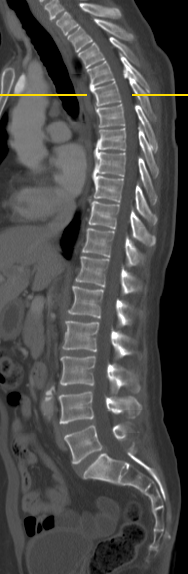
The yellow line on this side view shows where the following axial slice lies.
The slice is at T5.
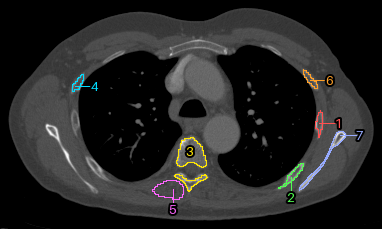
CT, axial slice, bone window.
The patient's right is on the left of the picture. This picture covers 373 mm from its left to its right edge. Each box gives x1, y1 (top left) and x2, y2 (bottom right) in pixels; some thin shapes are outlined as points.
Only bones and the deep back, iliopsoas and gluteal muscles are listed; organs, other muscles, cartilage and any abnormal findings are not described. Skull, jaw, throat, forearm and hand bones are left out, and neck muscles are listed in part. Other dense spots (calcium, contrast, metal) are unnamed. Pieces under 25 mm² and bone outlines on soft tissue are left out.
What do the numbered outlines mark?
1: left rib 4
2: left rib 5
3: T5
4: right rib 3
5: right paraspinal muscles
6: left rib 3
7: left scapula
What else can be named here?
Left rib 2: x1=261 y1=44 x2=280 y2=54
Right rib 2: x1=103 y1=50 x2=125 y2=62
Right rib 4: x1=70 y1=109 x2=79 y2=134
Right rib 5: x1=86 y1=155 x2=106 y2=180
Sternum: x1=169 y1=39 x2=224 y2=55
Right scapula: outline 46,124 54,125 57,128 61,143 71,162 78,173 96,191 93,191 69,164 57,141 46,131
Left paraspinal muscles: x1=195 y1=181 x2=228 y2=200